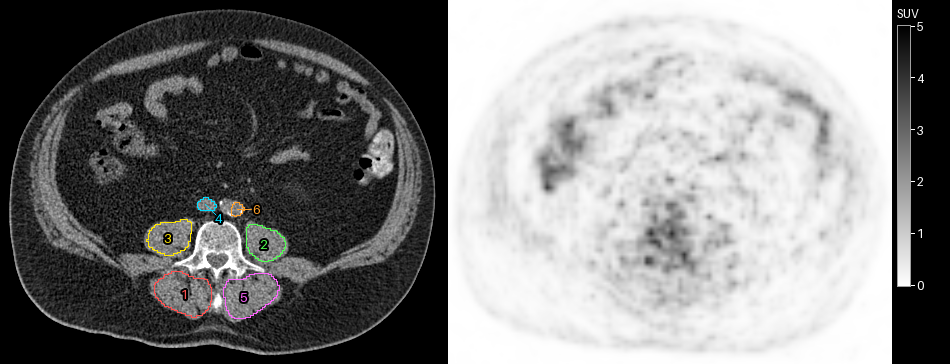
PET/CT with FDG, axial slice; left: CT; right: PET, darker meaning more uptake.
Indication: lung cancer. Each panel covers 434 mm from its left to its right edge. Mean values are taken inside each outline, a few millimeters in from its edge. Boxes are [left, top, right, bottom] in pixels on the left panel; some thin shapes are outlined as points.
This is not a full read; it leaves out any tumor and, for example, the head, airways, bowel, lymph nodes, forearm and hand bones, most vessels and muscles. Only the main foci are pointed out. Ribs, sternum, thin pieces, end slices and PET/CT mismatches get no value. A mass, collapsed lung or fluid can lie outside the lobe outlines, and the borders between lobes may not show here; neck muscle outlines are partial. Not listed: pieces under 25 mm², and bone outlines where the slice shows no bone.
The slice passes through the abdomen.
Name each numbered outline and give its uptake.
1: right deep back muscles, SUVmean 0.8
2: left psoas, SUVmean 1.1
3: right psoas, SUVmean 0.8
4: inferior vena cava
5: left deep back muscles, SUVmean 0.9
6: left common iliac artery
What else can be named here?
Right common iliac artery: [220, 199, 230, 209]
Vertebrae (parts of two levels): [175, 221, 262, 275] and [214, 294, 220, 306]; SUVmean 2.5